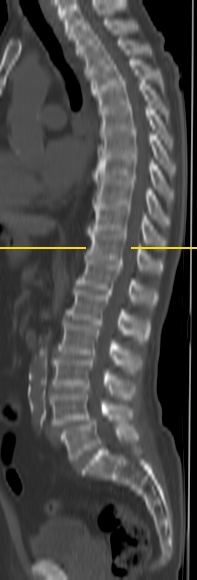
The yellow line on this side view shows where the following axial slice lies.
Level: T11.
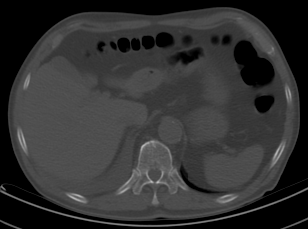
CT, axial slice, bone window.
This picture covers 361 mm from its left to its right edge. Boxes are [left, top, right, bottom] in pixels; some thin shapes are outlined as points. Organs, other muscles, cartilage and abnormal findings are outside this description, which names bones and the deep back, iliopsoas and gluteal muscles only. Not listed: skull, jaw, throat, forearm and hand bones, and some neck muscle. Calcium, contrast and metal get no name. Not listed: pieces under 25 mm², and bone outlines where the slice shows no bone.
Structures:
- Part of T10: [152, 194, 157, 203]
- T11 vertebra: [133, 140, 176, 194]
- Left 7th rib: [269, 48, 273, 53]
- Left 8th rib: [285, 85, 291, 103]
- Left 9th rib: [270, 141, 284, 167]
- Left 10th rib: [215, 194, 237, 203]
- Left 11th rib: [172, 169, 187, 189]
- Right 8th rib: [23, 73, 29, 89]
- Right 9th rib: [17, 127, 27, 154]
- Right 10th rib: [66, 193, 87, 203]
- Right 11th rib: [116, 170, 137, 194]
- Left deep back muscles: [159, 191, 204, 208]
- Right deep back muscles: [104, 190, 150, 208]